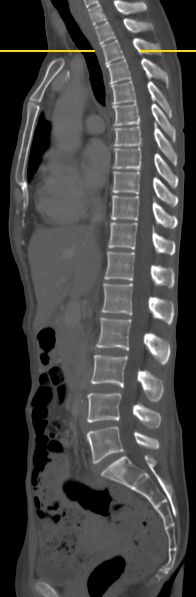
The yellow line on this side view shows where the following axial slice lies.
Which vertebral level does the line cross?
Level: T3.
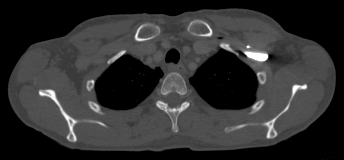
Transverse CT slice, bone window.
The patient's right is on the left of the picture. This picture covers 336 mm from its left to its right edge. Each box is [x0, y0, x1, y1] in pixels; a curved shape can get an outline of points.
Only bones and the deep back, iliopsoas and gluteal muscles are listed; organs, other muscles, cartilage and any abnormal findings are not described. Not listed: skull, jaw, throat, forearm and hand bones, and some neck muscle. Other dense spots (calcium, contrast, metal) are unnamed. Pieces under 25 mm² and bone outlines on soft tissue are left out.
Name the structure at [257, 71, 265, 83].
Left rib 2.
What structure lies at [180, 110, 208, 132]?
Left paraspinal muscles.
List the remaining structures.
Right rib 3: [89, 101, 102, 113]
Right rib 1: [107, 50, 124, 63]
T3: [161, 73, 186, 93] and [156, 102, 189, 132]
Left scapula: outline 294,84 305,84 306,88 294,95 287,110 276,120 274,127 277,133 274,137 268,138 262,125 226,131 236,124 263,122 272,118 286,105
Left clavicle: [188, 20, 213, 36]
Right rib 2: [87, 80, 94, 89]
Right scapula: outline 44,88 53,89 64,109 75,118 97,119 103,126 100,123 79,121 74,126 76,140 70,141 67,138 67,124 58,107 51,99 39,94 39,90
Left rib 1: [220, 43, 233, 52]
Left rib 3: [250, 101, 263, 112]
Right clavicle: [133, 24, 159, 41]
Right paraspinal muscles: [140, 110, 169, 134]